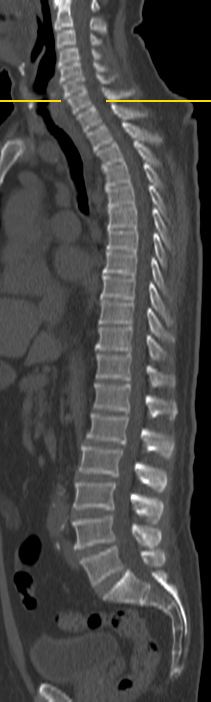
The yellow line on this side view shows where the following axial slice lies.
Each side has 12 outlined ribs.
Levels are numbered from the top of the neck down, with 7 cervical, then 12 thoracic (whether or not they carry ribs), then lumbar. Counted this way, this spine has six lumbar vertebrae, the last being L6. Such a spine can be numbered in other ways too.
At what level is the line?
The line crosses the C7 vertebral body.
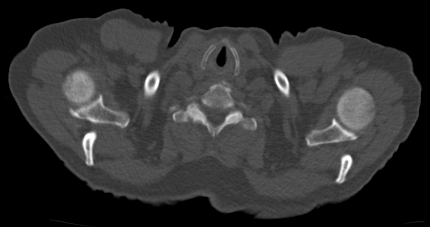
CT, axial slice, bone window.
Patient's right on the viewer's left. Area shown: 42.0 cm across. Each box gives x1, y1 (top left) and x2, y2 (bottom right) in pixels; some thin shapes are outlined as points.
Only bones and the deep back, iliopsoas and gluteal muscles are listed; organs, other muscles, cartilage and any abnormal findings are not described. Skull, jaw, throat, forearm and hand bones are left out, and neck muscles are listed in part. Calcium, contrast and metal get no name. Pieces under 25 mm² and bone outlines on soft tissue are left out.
| Structure | Location |
|---|---|
| C7 vertebra | x1=200 y1=83 x2=235 y2=108 and outline 228,115 238,116 238,122 228,123 213,137 201,120 194,120 194,116 205,116 205,119 216,127 and x1=237 y1=103 x2=249 y2=109 and x1=186 y1=96 x2=196 y2=100 and x1=188 y1=103 x2=198 y2=106 |
| part of T1 | x1=173 y1=107 x2=204 y2=122 and x1=230 y1=112 x2=256 y2=129 |
| left clavicle | x1=273 y1=68 x2=289 y2=98 |
| right clavicle | x1=143 y1=70 x2=160 y2=98 |
| left humerus | x1=335 y1=86 x2=374 y2=132 |
| right humerus | x1=62 y1=69 x2=98 y2=105 |
| left scapula | x1=307 y1=117 x2=361 y2=146 and x1=336 y1=152 x2=352 y2=183 |
| right scapula | outline 98,93 107,107 124,111 128,122 123,127 102,125 98,129 92,148 93,163 88,165 81,143 92,125 72,115 69,106 84,104 |
| left deep back muscles (part) | x1=219 y1=127 x2=249 y2=162 |
| right deep back muscles (part) | x1=174 y1=124 x2=204 y2=156 |